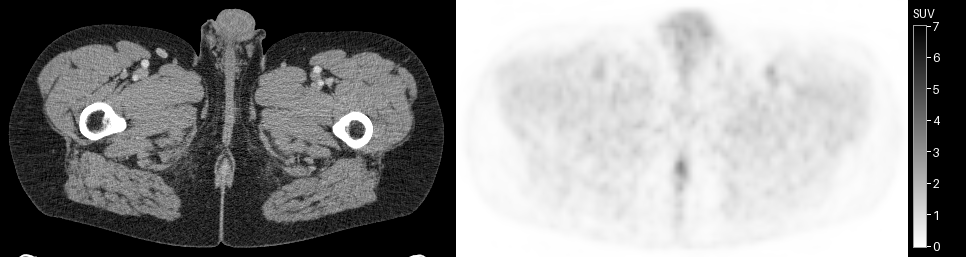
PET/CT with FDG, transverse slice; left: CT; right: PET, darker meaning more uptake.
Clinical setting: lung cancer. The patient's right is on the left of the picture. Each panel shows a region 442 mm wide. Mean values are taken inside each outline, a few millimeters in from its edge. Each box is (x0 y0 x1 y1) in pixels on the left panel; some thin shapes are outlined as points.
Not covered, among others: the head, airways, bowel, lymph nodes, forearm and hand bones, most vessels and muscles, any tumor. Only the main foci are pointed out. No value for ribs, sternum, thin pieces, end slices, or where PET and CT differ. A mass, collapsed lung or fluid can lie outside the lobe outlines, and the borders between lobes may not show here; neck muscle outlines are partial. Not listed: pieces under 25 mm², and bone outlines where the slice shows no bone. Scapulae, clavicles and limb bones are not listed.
Level of the upper thighs, below the pelvic bones.
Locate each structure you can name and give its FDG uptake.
On this slice:
Left gluteus maximus: (269 159 374 220); mean SUV 0.6
Right gluteus maximus: (70 153 174 215); mean SUV 0.6